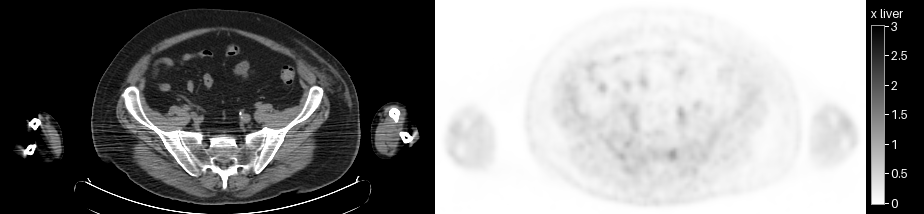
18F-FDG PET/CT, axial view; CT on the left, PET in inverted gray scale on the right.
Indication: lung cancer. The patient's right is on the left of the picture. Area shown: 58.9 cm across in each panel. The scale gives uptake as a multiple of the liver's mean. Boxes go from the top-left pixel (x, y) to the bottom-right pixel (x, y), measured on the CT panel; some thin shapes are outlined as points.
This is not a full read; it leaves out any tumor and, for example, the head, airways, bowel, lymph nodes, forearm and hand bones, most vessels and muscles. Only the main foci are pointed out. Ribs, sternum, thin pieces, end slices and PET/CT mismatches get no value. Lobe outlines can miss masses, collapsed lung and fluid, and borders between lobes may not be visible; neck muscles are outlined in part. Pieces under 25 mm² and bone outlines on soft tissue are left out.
Pelvic level.
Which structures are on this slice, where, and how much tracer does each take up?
[{"structure": "left iliac artery", "location": "(253, 103) to (259, 109)"}, {"structure": "right iliac artery", "location": "(184, 105) to (190, 110)"}, {"structure": "left iliac vein", "location": "(241, 113) to (250, 122)"}, {"structure": "right iliac vein", "location": "(191, 112) to (197, 120)"}, {"structure": "left deep back muscles", "location": "(229, 175) to (247, 189)", "uptake": "mean uptake 0.3 times the liver's"}, {"structure": "right deep back muscles", "location": "(200, 172) to (219, 189)", "uptake": "mean uptake 0.3 times the liver's"}, {"structure": "left gluteus maximus", "location": "outline (308, 142) (311, 142) (313, 147) (309, 159) (302, 167) (264, 187) (255, 186) (256, 181) (264, 173) (295, 155)", "uptake": "mean uptake 0.2 times the liver's"}, {"structure": "right gluteus maximus", "location": "(134, 144) to (192, 190)", "uptake": "mean uptake 0.3 times the liver's"}, {"structure": "left gluteus medius", "location": "outline (323, 105) (326, 107) (323, 122) (284, 157) (277, 158) (276, 154) (291, 133) (308, 123)", "uptake": "mean uptake 0.3 times the liver's"}, {"structure": "right gluteus medius", "location": "outline (120, 113) (160, 143) (168, 155) (159, 153) (130, 132) (121, 123)", "uptake": "mean uptake 0.4 times the liver's"}, {"structure": "right gluteus minimus", "location": "(128, 115) to (146, 129)"}, {"structure": "left iliopsoas", "location": "(254, 92) to (307, 127)", "uptake": "mean uptake 0.3 times the liver's"}, {"structure": "right iliopsoas", "location": "(142, 102) to (188, 130)", "uptake": "mean uptake 0.4 times the liver's"}, {"structure": "left ilium", "location": "outline (313, 87) (322, 90) (318, 105) (307, 118) (293, 125) (285, 133) (271, 159) (259, 172) (255, 172) (255, 165) (265, 144) (267, 130) (279, 130) (297, 117) (305, 107)", "uptake": "mean uptake 0.5 times the liver's"}, {"structure": "right ilium", "location": "outline (130, 87) (137, 89) (141, 109) (155, 126) (166, 132) (178, 131) (179, 142) (193, 164) (193, 175) (181, 166) (160, 136) (138, 121) (128, 110) (122, 95)", "uptake": "mean uptake 0.5 times the liver's"}, {"structure": "sacrum", "location": "(179, 130) to (266, 187)", "uptake": "mean uptake 0.6 times the liver's"}]